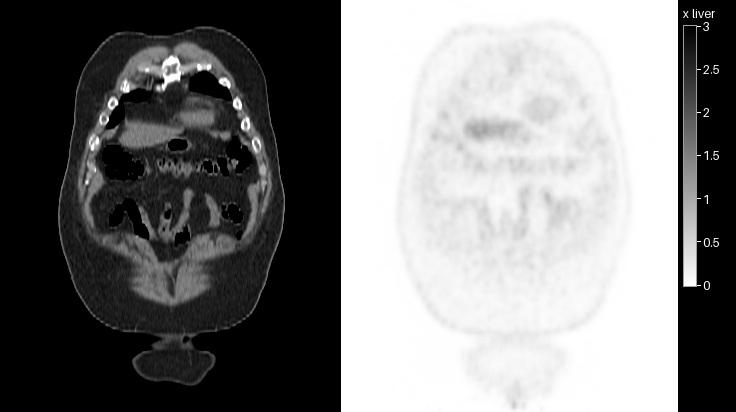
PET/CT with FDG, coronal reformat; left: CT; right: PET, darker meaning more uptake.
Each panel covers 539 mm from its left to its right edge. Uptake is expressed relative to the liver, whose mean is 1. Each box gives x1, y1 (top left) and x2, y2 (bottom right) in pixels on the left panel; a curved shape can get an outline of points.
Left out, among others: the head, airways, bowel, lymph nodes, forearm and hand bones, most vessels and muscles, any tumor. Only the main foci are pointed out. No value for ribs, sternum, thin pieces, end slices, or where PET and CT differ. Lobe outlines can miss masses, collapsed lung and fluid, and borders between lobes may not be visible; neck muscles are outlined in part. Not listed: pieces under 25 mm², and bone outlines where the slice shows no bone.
The plane lies in the front part of the trunk.
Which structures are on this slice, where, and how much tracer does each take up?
Outlined structures:
- Liver: x1=119 y1=122 x2=182 y2=146
- Right middle lobe: x1=107 y1=103 x2=123 y2=127 and x1=122 y1=91 x2=149 y2=99
- Left upper lobe: x1=191 y1=72 x2=230 y2=99
- Stomach: x1=165 y1=137 x2=192 y2=152; mean uptake 0.3 times the liver's
- Right ventricle: x1=184 y1=109 x2=212 y2=124
- Sternum: x1=162 y1=56 x2=180 y2=90
- Right ribs: x1=121 y1=81 x2=126 y2=90 and x1=108 y1=100 x2=117 y2=108 and x1=99 y1=115 x2=108 y2=124 and x1=89 y1=137 x2=97 y2=149
- Left ribs: x1=220 y1=78 x2=229 y2=86 and x1=234 y1=100 x2=240 y2=108 and x1=241 y1=119 x2=249 y2=130 and x1=252 y1=140 x2=260 y2=149